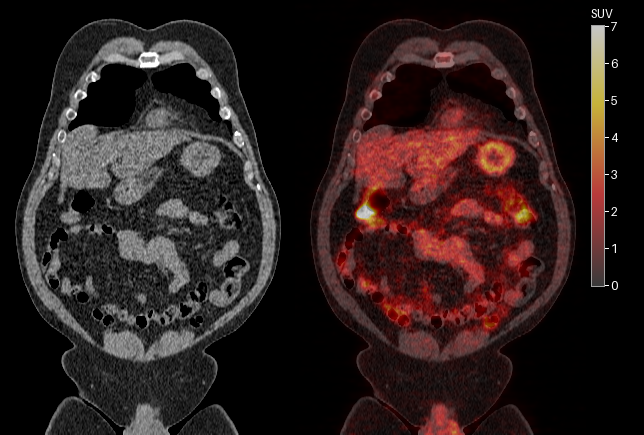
FDG PET/CT, coronal view; left: CT; right: fused PET/CT.
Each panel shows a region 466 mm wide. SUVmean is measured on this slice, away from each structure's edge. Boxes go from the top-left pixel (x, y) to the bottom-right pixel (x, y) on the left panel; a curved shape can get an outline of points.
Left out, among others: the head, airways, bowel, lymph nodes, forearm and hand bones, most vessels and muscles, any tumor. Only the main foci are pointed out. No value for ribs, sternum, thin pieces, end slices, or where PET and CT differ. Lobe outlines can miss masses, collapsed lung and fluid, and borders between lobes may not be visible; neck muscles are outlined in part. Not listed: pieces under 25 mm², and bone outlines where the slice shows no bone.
The plane lies in the front part of the trunk.
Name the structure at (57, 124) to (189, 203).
Liver, SUVmean about 2.2 outside the focus.
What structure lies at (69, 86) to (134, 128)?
Right middle lobe, SUVmean about 0.3.
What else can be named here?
Left upper lobe: (153, 64) to (220, 121); SUVmean about 0.2
Sternum: (138, 52) to (158, 66)
Right ventricle: (146, 107) to (180, 126); SUVmean about 1.9
Right upper lobe: (90, 66) to (144, 91); SUVmean about 0.3
Right ribs: (86, 73) to (95, 81) and (74, 90) to (85, 98) and (66, 109) to (75, 119) and (57, 129) to (65, 140)
Stomach: (181, 141) to (220, 175) and (115, 167) to (161, 203); SUVmean about 2.7; in or next to it: peak SUV 4.5 in this picture
Left ribs: (215, 88) to (219, 96) and (225, 109) to (230, 117) and (234, 131) to (239, 134)
A focus of increased uptake lies at the edge of the liver, at (78, 187) to (80, 190); peak SUV 4.4 in this picture.
Further areas of uptake in the abdomen or pelvis: (60, 201) to (80, 224) and (220, 206) to (233, 222); highest among them: peak over SUV 7, where the scale ends.